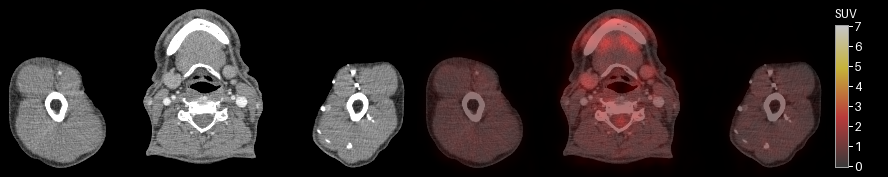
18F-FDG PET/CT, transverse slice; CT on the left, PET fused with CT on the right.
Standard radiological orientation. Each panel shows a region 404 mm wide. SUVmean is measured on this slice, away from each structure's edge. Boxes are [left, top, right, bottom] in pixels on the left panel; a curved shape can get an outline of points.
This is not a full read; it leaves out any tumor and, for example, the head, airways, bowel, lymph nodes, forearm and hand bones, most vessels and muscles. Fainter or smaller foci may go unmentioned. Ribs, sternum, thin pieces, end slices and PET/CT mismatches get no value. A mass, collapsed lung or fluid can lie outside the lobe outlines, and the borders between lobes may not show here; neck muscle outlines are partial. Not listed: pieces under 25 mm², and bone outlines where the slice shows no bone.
Level of the middle cervical spine.
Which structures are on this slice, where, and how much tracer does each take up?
On this slice:
Left humerus: [347, 91, 367, 120]; SUVmean about 0.5
Right humerus: [45, 91, 67, 121]; SUVmean about 0.5
Cervical vertebra: [179, 98, 227, 133]